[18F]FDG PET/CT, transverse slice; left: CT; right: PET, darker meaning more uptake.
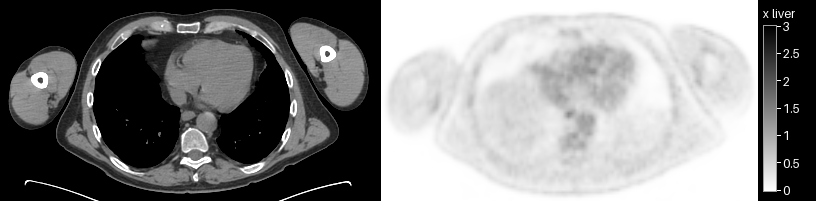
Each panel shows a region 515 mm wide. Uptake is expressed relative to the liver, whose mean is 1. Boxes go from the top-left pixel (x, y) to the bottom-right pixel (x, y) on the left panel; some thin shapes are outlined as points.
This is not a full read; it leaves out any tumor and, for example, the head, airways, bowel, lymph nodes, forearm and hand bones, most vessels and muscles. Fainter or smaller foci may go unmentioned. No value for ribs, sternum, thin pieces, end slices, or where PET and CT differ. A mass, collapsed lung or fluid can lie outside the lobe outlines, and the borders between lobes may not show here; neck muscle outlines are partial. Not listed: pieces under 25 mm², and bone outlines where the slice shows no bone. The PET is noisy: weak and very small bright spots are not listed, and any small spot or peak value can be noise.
Chest.
Outlined structures:
- Left lower lobe: (216, 86) to (289, 163); mean uptake 0.2 times the liver's
- Right lower lobe: (93, 82) to (179, 167); mean uptake 0.4 times the liver's
- Right middle lobe: (94, 36) to (157, 93); mean uptake 0.2 times the liver's
- Left upper lobe: outline (243, 35) (251, 37) (254, 42) (270, 51) (283, 74) (285, 87) (278, 85) (261, 87) (260, 76) (268, 62) (257, 45) (251, 44); mean uptake 0.1 times the liver's
- Myocardium: outline (235, 46) (248, 48) (252, 55) (253, 71) (250, 88) (246, 97) (235, 108) (221, 110) (213, 102) (230, 101) (240, 92) (249, 68) (248, 54) (243, 51) (232, 53) (208, 80) (204, 92) (201, 88) (201, 80) (214, 61); mean uptake 0.8 times the liver's
- Left atrium: (204, 95) to (212, 102)
- Right atrium: (164, 61) to (197, 101); mean uptake 0.9 times the liver's
- Left ventricle: (205, 52) to (248, 102); mean uptake 0.8 times the liver's
- Right ventricle: (181, 39) to (234, 81); mean uptake 0.9 times the liver's
- Aorta: (195, 113) to (216, 132); mean uptake 1.0 times the liver's
- Inferior vena cava: (171, 96) to (185, 104)
- Left deep back muscles: (201, 164) to (236, 180); mean uptake 0.4 times the liver's
- Right deep back muscles: (156, 167) to (192, 182); mean uptake 0.4 times the liver's
- Left humerus: (319, 45) to (335, 61); mean uptake 0.5 times the liver's
- Right humerus: (31, 72) to (47, 88); mean uptake 0.3 times the liver's
- Sternum: (176, 23) to (200, 32)
- Vertebrae (parts of two levels): (181, 129) to (207, 151) and (181, 157) to (210, 168) and (194, 174) to (197, 180); mean uptake 0.8 times the liver's
- Right ribs: (113, 34) to (126, 46) and (92, 59) to (100, 75) and (88, 92) to (92, 105) and (93, 125) to (100, 140) and (109, 157) to (142, 174)
- Left ribs: (252, 32) to (274, 52) and (285, 69) to (292, 86) and (290, 100) to (296, 115) and (279, 128) to (289, 149) and (241, 162) to (264, 172)